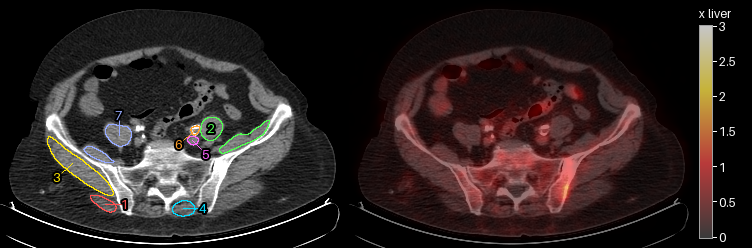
FDG PET/CT, axial slice; left: CT; right: fused PET/CT.
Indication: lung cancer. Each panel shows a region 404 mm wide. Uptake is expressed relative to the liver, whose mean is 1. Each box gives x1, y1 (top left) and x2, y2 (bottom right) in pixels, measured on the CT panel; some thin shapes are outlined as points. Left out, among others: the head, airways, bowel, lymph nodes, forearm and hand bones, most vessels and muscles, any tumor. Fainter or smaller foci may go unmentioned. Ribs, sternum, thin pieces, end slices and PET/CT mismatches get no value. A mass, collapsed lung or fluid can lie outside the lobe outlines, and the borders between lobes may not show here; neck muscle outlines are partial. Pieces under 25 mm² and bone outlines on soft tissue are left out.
The slice passes through the pelvis.
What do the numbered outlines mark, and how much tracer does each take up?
1: right gluteus maximus
2: left psoas and iliacus, mean uptake 0.3 times the liver's
3: right gluteus medius, mean uptake 0.3 times the liver's
4: left deep back muscles, mean uptake 0.3 times the liver's
5: left iliac vein
6: left iliac artery
7: right psoas and iliacus, mean uptake 0.3 times the liver's
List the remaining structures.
Right iliac artery: x1=135 y1=126 x2=143 y2=131
Right iliac vein: x1=134 y1=137 x2=142 y2=146
Right deep back muscles: x1=136 y1=197 x2=161 y2=216; mean uptake 0.4 times the liver's
Left gluteus maximus: x1=217 y1=180 x2=259 y2=211; mean uptake 0.2 times the liver's
Left gluteus medius: outline 287,124 291,126 291,140 279,160 231,185 223,186 229,170 238,158 268,143; mean uptake 0.3 times the liver's
Left ilium: outline 280,104 289,107 290,115 270,137 232,159 218,186 212,208 208,212 202,212 198,205 200,188 211,176 214,160 239,150 260,137 269,127; mean uptake 0.8 times the liver's
Right ilium: outline 52,114 58,117 65,136 74,146 94,160 116,167 120,180 132,194 130,214 121,210 116,193 102,170 65,145 48,129 46,121; mean uptake 0.6 times the liver's
Sacrum: x1=118 y1=145 x2=213 y2=210; mean uptake 0.7 times the liver's